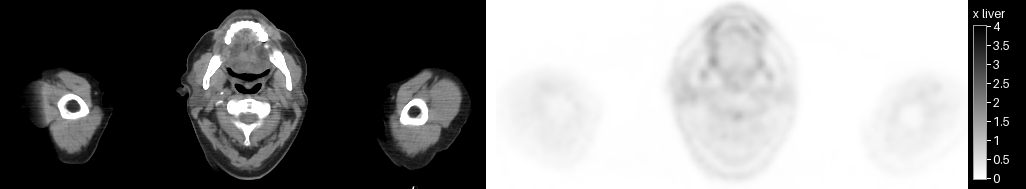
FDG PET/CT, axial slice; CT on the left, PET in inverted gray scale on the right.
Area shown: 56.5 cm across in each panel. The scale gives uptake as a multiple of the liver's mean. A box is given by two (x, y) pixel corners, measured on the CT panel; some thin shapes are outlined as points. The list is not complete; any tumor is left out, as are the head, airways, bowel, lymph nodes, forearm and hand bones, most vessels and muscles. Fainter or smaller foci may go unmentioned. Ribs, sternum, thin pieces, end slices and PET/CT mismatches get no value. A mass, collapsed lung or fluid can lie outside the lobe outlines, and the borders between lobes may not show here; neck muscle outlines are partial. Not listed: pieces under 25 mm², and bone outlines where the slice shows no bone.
Level of the upper cervical spine.
Left humerus (400, 99)-(427, 124): mean uptake 0.2 times the liver's. Right humerus, (58, 94)-(88, 119), mean uptake 0.2 times the liver's. Cervical vertebrae (parts of two levels): (239, 99)-(263, 116) and (227, 100)-(240, 113) and (260, 103)-(269, 114) and (236, 123)-(258, 132) and (245, 129)-(249, 145).